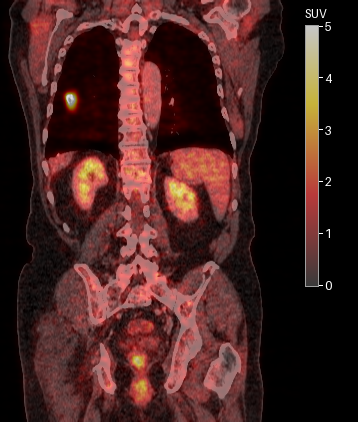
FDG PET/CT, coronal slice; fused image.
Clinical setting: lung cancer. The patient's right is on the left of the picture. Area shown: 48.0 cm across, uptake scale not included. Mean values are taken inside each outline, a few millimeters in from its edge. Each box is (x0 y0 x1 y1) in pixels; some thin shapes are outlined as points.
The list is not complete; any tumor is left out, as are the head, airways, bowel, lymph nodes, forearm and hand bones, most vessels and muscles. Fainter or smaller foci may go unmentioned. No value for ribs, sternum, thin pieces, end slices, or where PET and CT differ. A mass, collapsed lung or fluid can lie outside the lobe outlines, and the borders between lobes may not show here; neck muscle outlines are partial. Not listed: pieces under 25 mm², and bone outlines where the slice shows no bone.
The plane lies in the back part of the trunk.
Anatomy and uptake:
- Left kidney: (164 176 197 222); mean SUV 2.6
- Right kidney: (71 158 108 209); mean SUV 2.6
- Liver: (49 154 72 173)
- Lower lobe of the left lung: (145 51 231 155); mean SUV 0.4
- Lower lobe of the right lung: (45 60 118 158); mean SUV 0.4
- Upper lobe of the left lung: (148 23 211 65); mean SUV 0.3
- Upper lobe of the right lung: (63 26 117 67); mean SUV 0.4
- Spleen: (171 148 229 220); mean SUV 1.9
- Aorta: (141 62 160 128); mean SUV 1.4
- Left paraspinal muscles: (141 0 160 14); mean SUV 1.3
- Right paraspinal muscles: (113 0 130 18) and (107 255 122 263); mean SUV 1.2
- Right gluteus maximus: (37 313 76 421); mean SUV 0.6
- Left gluteus medius: (206 270 240 338); mean SUV 0.7
- Right gluteus medius: (53 268 86 327); mean SUV 0.7
- Left gluteus minimus: (196 304 214 342); mean SUV 0.8
- Left iliacus muscle: (179 274 201 292); mean SUV 0.9
- Left psoas muscle: (153 201 166 232)
- Left iliac bone, acetabulum and ischium: outline 209,261 213,261 219,267 215,268 195,308 194,320 200,334 201,346 187,362 180,385 172,393 167,393 164,384 171,370 173,349 176,346 181,327 176,311 173,308 176,303 174,298 178,293 189,296 196,292 202,282 202,270; mean SUV 1.1
- Right iliac bone: (73 263 105 323); mean SUV 1.3
- Right ischium: (93 343 115 393); mean SUV 1.2
- Sacrum: (123 276 175 307) and (102 278 128 316); mean SUV 1.2
- Left clavicle: (201 0 214 3)
- Left femur: (204 343 240 398); mean SUV 0.7
- Left humerus: (222 0 250 20); mean SUV 0.6
- Left scapula: (203 4 237 40) and (238 88 240 93); mean SUV 1.0
- Right scapula: outline 58,8 67,9 71,13 71,16 69,18 64,18 58,24 50,38 46,56 46,82 43,85 41,82 41,75 45,67 45,56 49,40 49,32 50,36 55,27 56,13; mean SUV 0.7
- Vertebrae (parts of 17 levels): (131 4 140 12) and outline 157,9 159,12 156,20 148,18 146,25 140,23 136,18 132,18 128,23 124,23 129,15 140,15 146,19 151,11 156,11 and (112 19 128 33) and (139 24 145 35) and (121 39 140 57) and (122 56 139 70) and (121 71 138 85) and (122 86 138 98) and (120 99 140 113) and (122 113 144 128) and (123 129 146 143) and (121 146 147 162) and (121 165 149 183) and (123 184 149 202) and (123 206 129 218) and (143 206 148 215) and (116 223 136 254) and (139 223 156 256) and (149 244 158 256) and (120 246 125 256) and (120 255 155 273) and (144 268 154 278) and (123 270 132 278); mean SUV 1.7
- Right ribs: (100 21 113 29) and (77 23 92 29) and (63 36 71 44) and (116 38 121 44) and (58 49 64 59) and (54 64 60 74) and (51 83 55 95) and (47 105 51 117) and (42 129 46 143) and (42 163 47 175) and (47 191 52 202) and (63 223 67 232)
- Left ribs: (161 13 189 23) and (149 26 154 33) and (199 32 208 40) and (141 39 145 48) and (208 43 215 52) and (213 56 219 65) and (215 69 220 78) and (216 86 222 97) and (221 107 228 121) and (230 133 234 149) and (232 165 236 177) and (232 201 236 209)
Increased uptake in or close to the left kidney lies at (177 191 181 194); SUV up to 4.2 here.
A focus of increased uptake lies in the right lung field, in or next to the lower lobe of the right lung, at (65 92 76 108); peak above the display maximum of SUV 5.
There is increased uptake outside the named organs at (134 358 139 363) (SUV up to 4.4 here).